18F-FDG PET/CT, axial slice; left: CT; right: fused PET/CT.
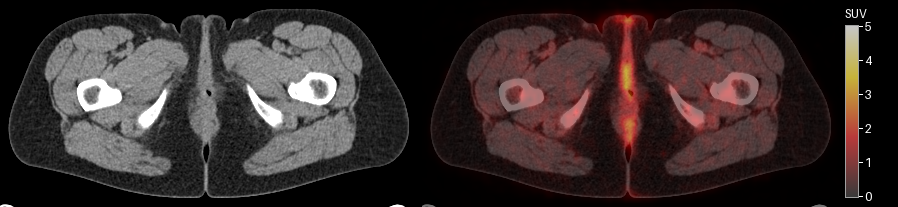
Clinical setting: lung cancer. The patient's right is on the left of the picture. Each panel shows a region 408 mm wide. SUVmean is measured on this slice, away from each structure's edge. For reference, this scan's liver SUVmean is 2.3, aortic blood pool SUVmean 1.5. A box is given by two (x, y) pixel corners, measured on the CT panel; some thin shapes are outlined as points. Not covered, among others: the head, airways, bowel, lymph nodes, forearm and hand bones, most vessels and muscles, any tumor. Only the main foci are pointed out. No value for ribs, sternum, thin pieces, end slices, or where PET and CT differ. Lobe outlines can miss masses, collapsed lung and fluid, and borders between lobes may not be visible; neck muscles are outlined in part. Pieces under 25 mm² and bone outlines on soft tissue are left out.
Pelvis.
On this slice:
- Left gluteus maximus: (249, 114)-(352, 173); SUVmean 0.4
- Right gluteus maximus: (66, 123)-(164, 173); SUVmean 0.4
- Left iliopsoas: (294, 60)-(304, 70)
- Left inferior pubic (ischiopubic) ramus and ischium: outline (248, 86) (263, 103) (281, 112) (281, 122) (271, 125) (260, 115) (252, 104); SUVmean 1.1
- Right inferior pubic (ischiopubic) ramus and ischium: outline (165, 89) (164, 102) (158, 115) (151, 124) (143, 127) (139, 122) (139, 117) (159, 99)
- Left femur: (289, 72)-(336, 104); SUVmean 0.8
- Right femur: (77, 78)-(121, 110); SUVmean 0.8